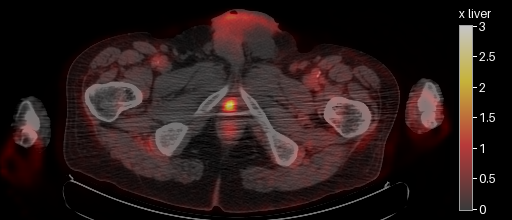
18F-FDG PET/CT, transverse slice; PET fused with CT.
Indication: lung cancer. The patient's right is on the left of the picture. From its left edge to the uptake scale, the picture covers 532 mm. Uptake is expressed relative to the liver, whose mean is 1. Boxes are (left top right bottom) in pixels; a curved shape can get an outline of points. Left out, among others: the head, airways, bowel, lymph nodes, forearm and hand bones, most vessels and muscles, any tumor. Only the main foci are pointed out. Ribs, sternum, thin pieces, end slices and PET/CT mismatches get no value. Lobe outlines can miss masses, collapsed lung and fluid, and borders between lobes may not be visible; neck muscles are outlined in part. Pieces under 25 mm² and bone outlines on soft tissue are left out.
The slice passes through the pelvis.
Anatomy and uptake:
- Left gluteus maximus: (243 146 350 190); about 0.2 x liver
- Right gluteus maximus: (96 128 202 181); about 0.2 x liver
- Left iliopsoas muscle: (321 87 337 99)
- Right iliopsoas muscle: (128 66 150 84); about 0.1 x liver
- Left ischium and pubis: outline 241,87 257,103 271,127 297,146 296,156 288,165 280,165 276,161 268,138 253,116 247,112 247,105 239,90; about 0.1 x liver
- Right ischium: (155 122 186 155); about 0.1 x liver
- Right ischiopubic ramus: outline 224,87 227,90 210,109 195,115 200,105 210,95
- Left femur: (324 97 372 138); about 0.2 x liver
- Right femur: (85 81 143 121); about 0.1 x liver
There is increased uptake at (226 102 232 108) (up to 2.6 x liver).